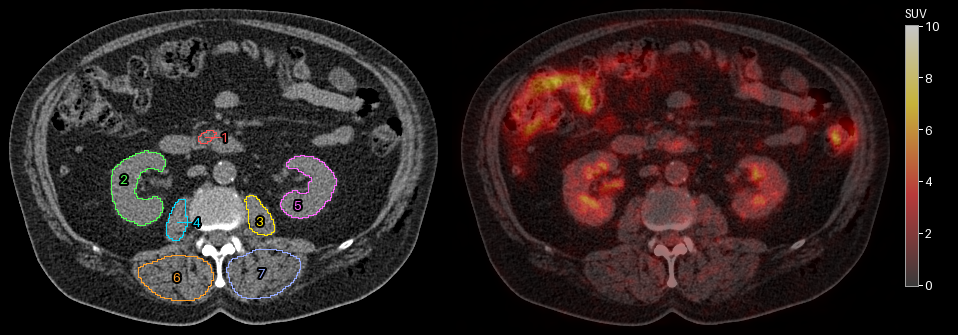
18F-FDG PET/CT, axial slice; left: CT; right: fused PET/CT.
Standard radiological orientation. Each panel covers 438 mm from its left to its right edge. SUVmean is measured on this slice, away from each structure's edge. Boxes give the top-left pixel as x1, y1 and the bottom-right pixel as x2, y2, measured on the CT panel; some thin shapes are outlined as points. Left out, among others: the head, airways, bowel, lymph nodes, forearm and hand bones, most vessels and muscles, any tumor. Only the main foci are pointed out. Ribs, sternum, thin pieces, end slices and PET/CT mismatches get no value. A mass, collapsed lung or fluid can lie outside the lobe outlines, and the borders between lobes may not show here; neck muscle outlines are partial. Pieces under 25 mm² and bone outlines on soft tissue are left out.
The slice passes through the abdomen.
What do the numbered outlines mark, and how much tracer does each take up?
1: pancreas
2: right kidney, SUVmean 2.8
3: left psoas, SUVmean 1.2
4: right psoas, SUVmean 0.9
5: left kidney, SUVmean 2.5
6: right deep back muscles, SUVmean 0.7
7: left deep back muscles, SUVmean 0.7
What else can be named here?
Aorta: x1=212 y1=161 x2=236 y2=183; SUVmean 1.4
Inferior vena cava: x1=188 y1=164 x2=205 y2=175
Vertebrae (parts of two levels): x1=197 y1=226 x2=233 y2=229 and x1=232 y1=236 x2=243 y2=252 and x1=197 y1=239 x2=202 y2=248 and outline 228,244 233,246 234,251 223,256 220,263 220,277 223,285 217,286 215,283 217,282 217,263 211,255 203,254 203,247 211,246 219,252
Left rib: x1=340 y1=239 x2=353 y2=248
Increased uptake in or close to the left kidney lies at x1=300 y1=166 x2=312 y2=181 and x1=302 y1=196 x2=312 y2=203; highest among them: peak SUV 5.9 in this picture. Increased uptake in or close to the right kidney lies at x1=127 y1=195 x2=147 y2=208, x1=135 y1=168 x2=146 y2=178 and x1=150 y1=181 x2=168 y2=190; highest among them: peak SUV 6.0 in this picture.
There is also increased uptake at x1=75 y1=73 x2=144 y2=112, x1=71 y1=116 x2=90 y2=136, x1=378 y1=129 x2=388 y2=146, x1=398 y1=131 x2=402 y2=140 and x1=64 y1=109 x2=68 y2=117 (brightest of these: peak SUV 7.4 in this picture), outside the named organs.